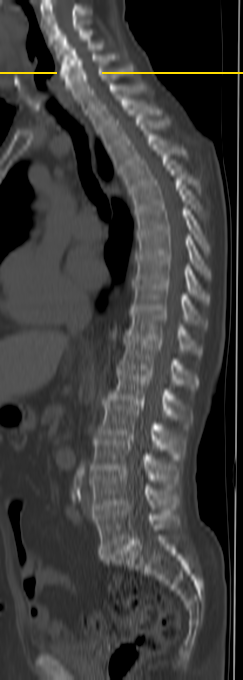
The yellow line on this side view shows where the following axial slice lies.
The slice is at C6.
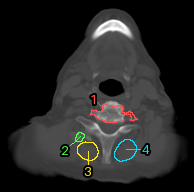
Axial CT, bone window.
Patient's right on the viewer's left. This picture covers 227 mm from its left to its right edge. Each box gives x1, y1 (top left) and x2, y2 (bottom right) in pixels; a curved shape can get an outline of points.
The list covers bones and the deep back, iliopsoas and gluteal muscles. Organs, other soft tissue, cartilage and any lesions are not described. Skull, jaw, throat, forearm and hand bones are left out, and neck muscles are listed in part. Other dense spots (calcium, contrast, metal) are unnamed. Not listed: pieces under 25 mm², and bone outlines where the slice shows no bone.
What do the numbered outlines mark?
1: C6 vertebra
2: T1 vertebra
3: right deep back muscles (part)
4: left deep back muscles (part)
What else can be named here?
Part of C5: x1=106 y1=101 x2=118 y2=105
Part of C7: outline 78,116 94,122 105,134 112,134 127,124 135,124 137,127 119,133 111,146 110,161 104,163 100,139 76,120